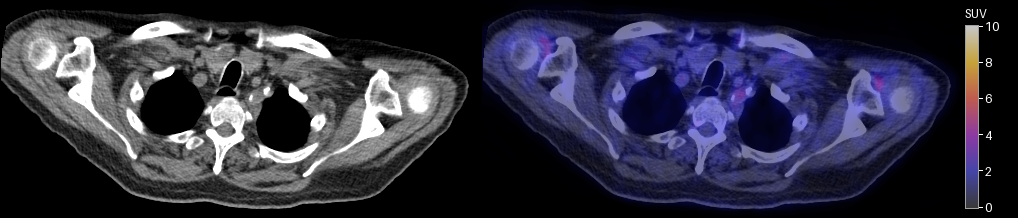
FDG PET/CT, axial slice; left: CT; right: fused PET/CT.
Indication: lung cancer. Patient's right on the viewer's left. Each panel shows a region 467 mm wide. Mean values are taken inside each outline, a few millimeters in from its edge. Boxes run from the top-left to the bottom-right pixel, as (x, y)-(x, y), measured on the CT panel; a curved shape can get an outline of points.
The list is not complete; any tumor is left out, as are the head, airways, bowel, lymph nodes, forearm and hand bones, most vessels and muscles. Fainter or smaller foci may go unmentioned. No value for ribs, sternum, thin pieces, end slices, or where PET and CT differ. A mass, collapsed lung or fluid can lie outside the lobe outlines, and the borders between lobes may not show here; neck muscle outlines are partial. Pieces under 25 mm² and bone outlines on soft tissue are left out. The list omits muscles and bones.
Level of the thoracic inlet.
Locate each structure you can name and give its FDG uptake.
[{"structure": "left upper lobe", "location": "(258, 92)-(308, 149)", "uptake": "SUVmean 0.6"}, {"structure": "right upper lobe", "location": "(143, 73)-(202, 132)", "uptake": "SUVmean 0.7"}, {"structure": "left thyroid lobe", "location": "(231, 50)-(262, 73)", "uptake": "SUVmean 1.7"}, {"structure": "right thyroid lobe", "location": "(206, 50)-(230, 73)", "uptake": "SUVmean 1.9"}]